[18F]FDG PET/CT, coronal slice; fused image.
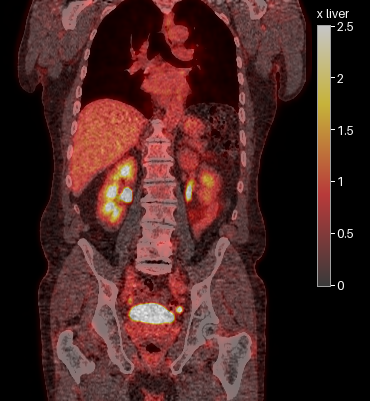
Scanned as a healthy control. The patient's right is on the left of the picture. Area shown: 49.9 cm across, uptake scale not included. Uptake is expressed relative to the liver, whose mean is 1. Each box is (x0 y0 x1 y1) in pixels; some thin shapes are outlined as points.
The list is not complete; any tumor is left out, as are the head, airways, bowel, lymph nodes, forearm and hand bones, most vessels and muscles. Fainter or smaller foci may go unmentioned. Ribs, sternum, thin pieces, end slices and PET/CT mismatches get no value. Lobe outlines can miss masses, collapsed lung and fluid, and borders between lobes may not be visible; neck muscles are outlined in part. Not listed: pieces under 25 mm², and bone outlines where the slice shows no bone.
The plane lies in the middle of the trunk.
Anatomy and uptake:
- Left adrenal gland: (180 140 182 144)
- Right adrenal gland: (132 139 139 150)
- Urinary bladder: (144 316 165 324); peak above 2.5 times the liver's mean, the top of the scale
- Left kidney: (196 165 221 205) and (178 148 197 170); mean uptake 1.1 times the liver's
- Right kidney: (95 158 137 233); mean uptake 1.5 times the liver's
- Liver: (71 100 144 197); mean uptake on this slice 1.0 times the whole liver's mean
- Left lower lobe: (187 78 237 112); mean uptake 0.2 times the liver's
- Right lower lobe: (80 76 151 119); mean uptake 0.2 times the liver's
- Right middle lobe: (85 67 134 79); mean uptake 0.2 times the liver's
- Left upper lobe: (174 0 237 82); mean uptake 0.2 times the liver's
- Right upper lobe: (87 0 162 69); mean uptake 0.2 times the liver's
- Pancreas: (189 140 207 153); mean uptake 0.7 times the liver's
- Stomach: (180 117 205 138); mean uptake 0.9 times the liver's
- Left atrium: (146 70 180 91); mean uptake 0.9 times the liver's
- Aorta: (165 97 182 132) and (171 28 188 43); mean uptake 0.8 times the liver's
- Left iliac vein: (169 274 184 292)
- Right iliac vein: (129 271 132 277)
- Pulmonary artery: (175 48 191 60) and (132 61 153 69); mean uptake 0.8 times the liver's
- Right gluteus maximus: (53 307 54 312)
- Left gluteus medius: (218 249 251 327); mean uptake 0.2 times the liver's
- Right gluteus medius: (54 247 88 331); mean uptake 0.3 times the liver's
- Left gluteus minimus: outline 214,281 219,282 222,303 234,323 234,328 228,328 216,312 214,301 210,295; mean uptake 0.3 times the liver's
- Right gluteus minimus: (76 281 96 327); mean uptake 0.3 times the liver's
- Left psoas: (175 186 192 257); mean uptake 0.2 times the liver's
- Left iliacus: (192 253 213 279); mean uptake 0.2 times the liver's
- Right psoas: (115 189 140 260); mean uptake 0.1 times the liver's
- Right iliopsoas: (94 250 117 279); mean uptake 0.2 times the liver's
- Left ilium, acetabulum and ischium: outline 221,237 227,239 229,245 226,247 217,270 213,274 209,287 210,302 213,312 217,316 217,322 205,329 206,339 204,343 196,347 190,354 189,359 181,367 180,372 173,375 171,361 183,350 185,334 190,321 192,311 190,293 192,287 207,277 214,268 214,263 216,262 214,249; mean uptake 0.2 times the liver's
- Right ilium, acetabulum and ischium: outline 80,239 86,240 92,250 95,270 106,280 111,281 116,288 114,312 119,326 121,349 126,358 133,364 131,372 122,372 112,362 108,356 106,342 99,336 92,324 98,299 98,282 84,258 82,249 77,245 77,240; mean uptake 0.3 times the liver's
- Sacrum: (136 263 170 274); mean uptake 0.4 times the liver's
- Left femur: (204 325 250 400); mean uptake 0.1 times the liver's
- Right femur: (56 329 93 382); mean uptake 0.1 times the liver's
- Left scapula: (243 0 266 19); mean uptake 0.3 times the liver's
- Right scapula: (62 0 90 30); mean uptake 0.4 times the liver's
- Vertebrae (parts of 8 levels): (155 0 173 11) and (147 124 167 139) and (144 143 171 160) and (143 162 173 180) and (141 183 176 201) and (141 203 175 223) and (140 222 173 245) and (136 243 170 261); mean uptake 0.5 times the liver's
- Right ribs: (100 7 114 18) and (90 31 95 39) and (84 50 89 59) and (80 66 85 78) and (76 86 81 97) and (73 102 79 115) and (71 121 76 134) and (68 145 71 159) and (65 176 70 186) and (74 205 79 213)
- Left ribs: (216 13 228 22) and (233 38 238 46) and (236 57 240 66) and (237 73 242 84) and (239 92 243 103) and (238 108 243 122) and (240 130 243 144) and (241 152 245 164) and (237 181 242 192) and (232 211 236 219)
Increased uptake in or close to the urinary bladder lies at (129 303 173 322); peak above 2.5 times the liver's mean, the top of the scale. On PET there is increased uptake at (186 184 190 198), in or next to the left kidney (peak above 2.5 times the liver's mean, the top of the scale). On PET there is increased uptake at (105 202 118 216), (106 186 115 197) and (119 187 131 201), in or next to the right kidney (highest among them: peak above 2.5 times the liver's mean, the top of the scale). The bladder's uptake reaches beyond its CT outline.